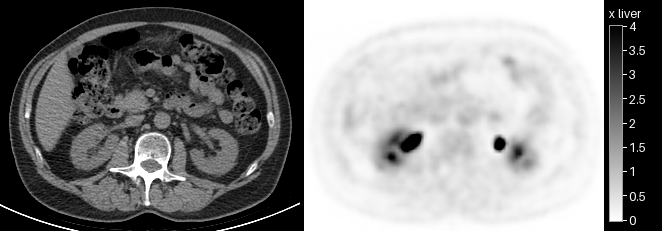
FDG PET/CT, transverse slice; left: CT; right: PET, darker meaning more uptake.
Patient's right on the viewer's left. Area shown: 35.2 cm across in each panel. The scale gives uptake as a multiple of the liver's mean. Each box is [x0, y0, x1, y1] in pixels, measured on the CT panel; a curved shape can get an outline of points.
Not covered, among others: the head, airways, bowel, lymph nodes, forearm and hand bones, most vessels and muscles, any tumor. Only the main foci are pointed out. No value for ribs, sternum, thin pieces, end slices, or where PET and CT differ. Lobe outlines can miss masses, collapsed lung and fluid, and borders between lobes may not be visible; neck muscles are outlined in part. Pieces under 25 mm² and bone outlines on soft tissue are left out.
Abdomen.
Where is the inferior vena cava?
At [126, 115, 143, 125].
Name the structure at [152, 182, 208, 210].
Left deep back muscles, mean uptake 0.4 times the liver's.
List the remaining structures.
Liver: [35, 55, 73, 150]; mean uptake on this slice 0.5 times the whole liver's mean
Aorta: [153, 112, 170, 128]; mean uptake 1.1 times the liver's
Left kidney: [190, 129, 238, 173]; mean uptake 1.2 times the liver's
Pancreas: [121, 90, 149, 111]; mean uptake 0.8 times the liver's
Stomach: [161, 37, 169, 45]
Right psoas: [112, 139, 127, 165]; mean uptake 0.5 times the liver's
Right deep back muscles: [84, 176, 143, 210]; mean uptake 0.4 times the liver's
Right kidney: [70, 124, 117, 169]; mean uptake 2.3 times the liver's
Left psoas: [172, 140, 184, 170]; mean uptake 0.3 times the liver's
Left ribs: [268, 118, 273, 126] and [247, 163, 256, 174]
Right rib: [36, 152, 41, 160]
Vertebra: outline 149,133 161,134 166,138 170,152 165,167 171,174 184,179 165,181 155,177 148,186 148,204 145,204 144,178 139,174 132,178 110,169 129,167 135,160 138,139; mean uptake 0.9 times the liver's
On PET there is increased uptake at [190, 136, 201, 151] and [207, 144, 220, 161], in or next to the left kidney (brightest of these: peak above 4 times the liver's mean, the top of the scale). On PET there is increased uptake at [78, 131, 118, 164], in or next to the right kidney (peak above 4 times the liver's mean, the top of the scale).